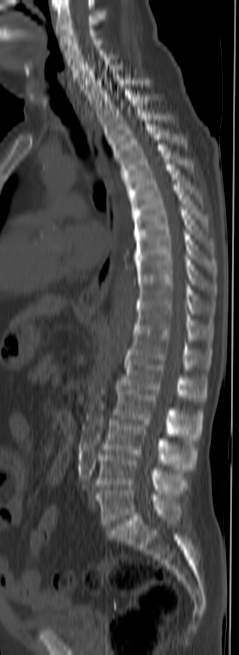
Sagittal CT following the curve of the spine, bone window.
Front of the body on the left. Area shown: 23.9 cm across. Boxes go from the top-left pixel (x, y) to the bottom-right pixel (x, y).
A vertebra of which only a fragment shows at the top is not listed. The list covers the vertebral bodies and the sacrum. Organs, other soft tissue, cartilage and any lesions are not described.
The C2 vertebra is at (56, 0) to (72, 34) (only partly shown). C3: (60, 30) to (75, 44). The C4 vertebra is at (66, 45) to (77, 61). C5 at (74, 58) to (87, 69). C6: (78, 70) to (93, 84). C7: (84, 80) to (102, 99). T1 at (96, 98) to (114, 115). T2: (103, 115) to (126, 134). T3: (111, 133) to (134, 151). T4: (119, 149) to (145, 171). T5 at (125, 170) to (154, 191). T6: (131, 190) to (162, 211). T7 at (135, 210) to (167, 234). The T8 vertebra is at (136, 235) to (171, 254). The T9 vertebra is at (137, 258) to (172, 279). T10 at (139, 280) to (172, 304). T11 at (137, 305) to (170, 330). The T12 vertebra is at (132, 335) to (168, 359). The L1 vertebra is at (123, 365) to (162, 389). L2 at (116, 390) to (154, 419). L3: (105, 420) to (144, 454). The L4 vertebra is at (98, 455) to (136, 484). L5: (100, 490) to (134, 521). Sacrum and coccyx at (108, 515) to (204, 644).